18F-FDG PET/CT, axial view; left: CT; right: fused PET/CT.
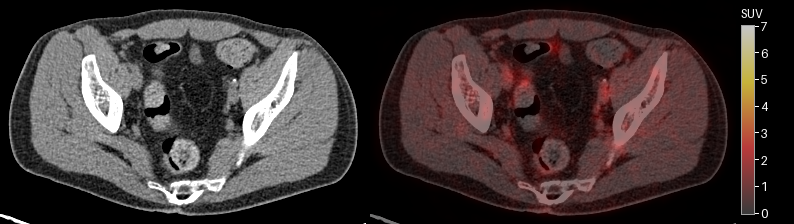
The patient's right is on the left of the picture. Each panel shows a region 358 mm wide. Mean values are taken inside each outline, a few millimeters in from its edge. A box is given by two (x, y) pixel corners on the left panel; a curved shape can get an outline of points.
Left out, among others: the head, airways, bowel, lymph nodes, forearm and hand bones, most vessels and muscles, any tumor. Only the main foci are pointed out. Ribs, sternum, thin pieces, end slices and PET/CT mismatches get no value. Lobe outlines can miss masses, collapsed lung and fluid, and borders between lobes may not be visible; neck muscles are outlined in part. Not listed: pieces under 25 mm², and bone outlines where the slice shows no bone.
Pelvic level.
The left external iliac artery is at (231, 78)-(236, 85). The right external iliac artery is at (130, 63)-(138, 71). Left external iliac vein: (226, 85)-(238, 104). The right external iliac vein is at (131, 71)-(141, 88). The left gluteus maximus is at (223, 143)-(329, 196), SUVmean 0.5. Right gluteus maximus outline (34, 114) (56, 131) (121, 158) (150, 189) (150, 194) (139, 196) (107, 177) (66, 168) (43, 156) (31, 134): SUVmean 0.5. The left gluteus medius is at (263, 61)-(333, 150), SUVmean 0.7. The right gluteus medius is at (31, 45)-(70, 128), SUVmean 0.6. Left gluteus minimus outline (303, 57) (315, 60) (309, 93) (293, 116) (281, 124) (274, 124) (274, 118) (296, 90) (297, 65): SUVmean 0.8. Right gluteus minimus (60, 48)-(95, 122): SUVmean 0.7. Left iliopsoas, (239, 44)-(292, 104), SUVmean 0.8. Right iliopsoas (85, 34)-(130, 93): SUVmean 0.6. Left ilium outline (293, 53) (296, 53) (296, 78) (291, 98) (271, 120) (263, 135) (247, 145) (244, 142) (244, 116) (274, 89): SUVmean 1.0. The right ilium is at (82, 54)-(122, 132), SUVmean 0.9. Sacrum, (148, 179)-(225, 204), SUVmean 0.5.